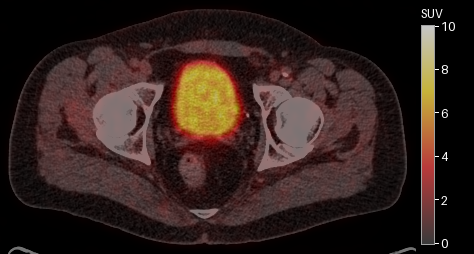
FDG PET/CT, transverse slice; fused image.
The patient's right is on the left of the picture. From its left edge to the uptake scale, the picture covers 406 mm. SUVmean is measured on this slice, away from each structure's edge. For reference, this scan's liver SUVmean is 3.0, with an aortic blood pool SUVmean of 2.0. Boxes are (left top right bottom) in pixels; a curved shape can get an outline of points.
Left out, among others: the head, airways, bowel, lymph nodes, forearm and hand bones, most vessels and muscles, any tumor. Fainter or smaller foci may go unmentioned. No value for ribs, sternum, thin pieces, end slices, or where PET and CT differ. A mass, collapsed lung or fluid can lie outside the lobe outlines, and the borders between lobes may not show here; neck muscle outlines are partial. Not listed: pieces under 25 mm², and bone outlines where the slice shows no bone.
The slice passes through the pelvis.
Urinary bladder, (177 61 235 133), peak SUV 7.8 in this picture. The left external iliac or femoral artery is at (281 66 291 76). Right external iliac or femoral artery: (131 58 139 66). Left external iliac or femoral vein at (269 70 280 80). The right external iliac or femoral vein is at (140 61 151 74). Left gluteus maximus, (228 155 368 223), SUVmean about 0.6. Right gluteus maximus outline 47,144 133,173 168,201 179,217 173,223 161,222 113,197 51,182 41,171 41,152: SUVmean about 0.7. Left gluteus medius: (340 144 357 157). The right gluteus medius is at (37 83 68 145), SUVmean about 0.8. Left gluteus minimus (326 103 347 146): SUVmean about 1.0. Right gluteus minimus (66 106 96 142): SUVmean about 1.4. Left iliopsoas, (291 67 325 92), SUVmean about 0.7. The right iliopsoas is at (96 54 134 83), SUVmean about 0.8. Left hip bone around the acetabulum, (252 84 311 171), SUVmean about 0.8. Right hip bone around the acetabulum, (100 83 162 165), SUVmean about 0.7. Sacrum at (191 209 216 217). Left femur (275 96 323 146): SUVmean about 0.5. Right femur, (93 91 136 136), SUVmean about 0.5.